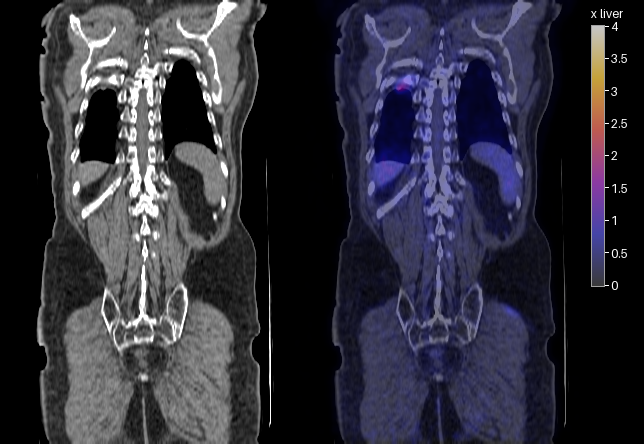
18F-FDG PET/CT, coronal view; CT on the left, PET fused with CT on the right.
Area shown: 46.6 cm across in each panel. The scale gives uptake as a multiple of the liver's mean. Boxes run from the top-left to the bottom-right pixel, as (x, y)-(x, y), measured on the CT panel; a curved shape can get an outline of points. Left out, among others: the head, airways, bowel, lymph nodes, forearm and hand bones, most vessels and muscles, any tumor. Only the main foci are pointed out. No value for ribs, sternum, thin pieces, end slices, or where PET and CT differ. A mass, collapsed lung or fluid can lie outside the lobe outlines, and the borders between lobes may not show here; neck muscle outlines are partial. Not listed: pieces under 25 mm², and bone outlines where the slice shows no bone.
The plane lies in the back part of the trunk.
| Structure | Location | Uptake |
|---|---|---|
| liver | (80, 163)-(107, 187) | here 1.0 times the whole liver's mean |
| left lower lobe | (162, 59)-(215, 158) | mean uptake 0.3 times the liver's |
| right lower lobe | (81, 88)-(118, 162) | mean uptake 0.4 times the liver's |
| spleen | (175, 141)-(225, 202) | mean uptake 0.7 times the liver's |
| left deep back muscles | (148, 209)-(187, 312) and (148, 31)-(167, 65) | mean uptake 0.3 times the liver's |
| right deep back muscles | (91, 194)-(140, 321) and (122, 34)-(143, 71) | mean uptake 0.3 times the liver's |
| left gluteus maximus | (156, 300)-(231, 443) | mean uptake 0.3 times the liver's |
| right gluteus maximus | (67, 297)-(129, 443) | mean uptake 0.3 times the liver's |
| left ilium | (166, 285)-(187, 337) | mean uptake 0.2 times the liver's |
| right ilium | (101, 288)-(119, 327) | mean uptake 0.2 times the liver's |
| sacrum and coccyx | (113, 303)-(175, 349) and (141, 375)-(145, 380) | mean uptake 0.2 times the liver's |
| left scapula | outline (223, 0) (234, 3) (233, 8) (229, 9) (225, 18) (222, 19) (218, 27) (213, 28) (207, 38) (208, 46) (211, 47) (215, 56) (217, 77) (220, 84) (220, 102) (214, 102) (212, 94) (218, 93) (219, 84) (215, 77) (215, 66) (212, 56) (209, 55) (208, 47) (205, 46) (202, 40) (196, 40) (195, 37) (184, 37) (180, 28) (177, 27) (177, 22) (188, 34) (206, 34) (213, 27) (218, 6) | mean uptake 0.4 times the liver's |
| right scapula | outline (70, 16) (78, 19) (80, 30) (84, 37) (91, 38) (92, 41) (101, 41) (102, 38) (108, 38) (114, 28) (111, 37) (104, 46) (93, 47) (85, 69) (83, 87) (81, 87) (81, 69) (87, 62) (89, 47) (84, 38) (78, 37) (78, 34) (71, 27) | - |
| vertebrae (parts of 15 levels) | (145, 28)-(148, 33) and (144, 41)-(147, 49) and (141, 53)-(148, 65) and (120, 59)-(127, 68) and (134, 63)-(162, 77) and (124, 78)-(140, 93) and (144, 78)-(157, 90) and (147, 91)-(152, 105) and (128, 94)-(137, 105) and (130, 109)-(135, 121) and (148, 113)-(153, 127) and (128, 128)-(135, 140) and (148, 128)-(153, 140) and (127, 147)-(136, 165) and (148, 147)-(155, 162) and (125, 166)-(140, 196) and (144, 166)-(157, 193) and (130, 184)-(134, 196) and outline (152, 184) (154, 184) (154, 190) (158, 194) (163, 194) (165, 191) (167, 196) (165, 199) (161, 199) (160, 196) (159, 199) (151, 200) (151, 205) (154, 206) (153, 215) (146, 212) (145, 208) (135, 215) (136, 203) (139, 202) (141, 194) (146, 194) (147, 197) (151, 196) and (129, 206)-(134, 215) and (155, 206)-(157, 215) and (140, 216)-(149, 234) and (155, 231)-(159, 240) and (142, 241)-(147, 259) and (141, 266)-(145, 284) and (141, 285)-(145, 302) | mean uptake 0.6 times the liver's |
| right ribs | (97, 59)-(119, 68) and (111, 75)-(124, 83) and (86, 78)-(96, 90) and (119, 91)-(127, 102) and (80, 100)-(86, 115) and (122, 109)-(129, 118) and (75, 125)-(81, 137) and (120, 131)-(127, 137) and (71, 150)-(77, 162) and (117, 156)-(124, 162) and outline (117, 178) (119, 178) (119, 183) (113, 193) (108, 193) (107, 196) (104, 196) (99, 205) (92, 208) (91, 212) (83, 218) (81, 213) (84, 206) (89, 206) (95, 200) (99, 200) (109, 187) (109, 184) (113, 184) and (73, 181)-(77, 193) | - |
| left ribs | (170, 47)-(199, 62) and (164, 63)-(171, 71) and (197, 72)-(206, 83) and (158, 75)-(165, 87) and (155, 91)-(160, 102) and (203, 94)-(210, 105) and (155, 109)-(160, 121) and (207, 113)-(215, 124) and (155, 128)-(161, 137) and (215, 134)-(221, 146) and (158, 153)-(162, 158) and (221, 163)-(227, 177) and (161, 172)-(168, 183) and (221, 197)-(225, 208) and (214, 213)-(216, 218) | - |
A focus of increased uptake lies in the chest, right of the midline, next to the right lower lobe, at (103, 84)-(107, 90); peak uptake 1.6 times the liver's mean.